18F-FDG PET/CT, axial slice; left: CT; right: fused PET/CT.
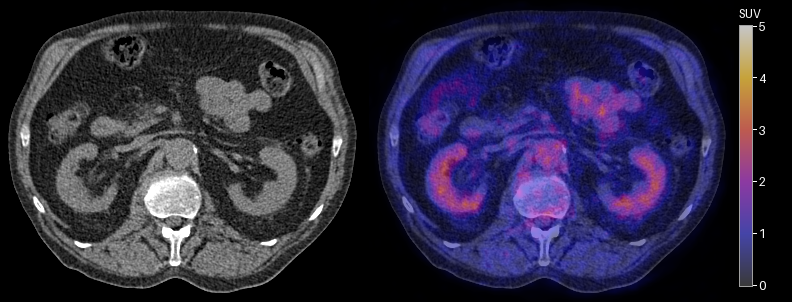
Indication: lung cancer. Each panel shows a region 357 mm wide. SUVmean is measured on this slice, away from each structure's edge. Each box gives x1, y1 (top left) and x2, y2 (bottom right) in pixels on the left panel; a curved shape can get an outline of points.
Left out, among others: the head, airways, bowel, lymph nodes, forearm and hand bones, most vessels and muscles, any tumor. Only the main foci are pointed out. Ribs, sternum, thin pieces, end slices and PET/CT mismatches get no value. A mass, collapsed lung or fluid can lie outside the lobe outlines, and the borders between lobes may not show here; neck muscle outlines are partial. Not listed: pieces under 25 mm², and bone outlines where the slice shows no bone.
Abdominal level.
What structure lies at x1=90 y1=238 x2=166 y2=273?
Right paraspinal muscles, mean SUV 0.9.
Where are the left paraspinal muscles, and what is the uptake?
At x1=184 y1=235 x2=260 y2=274; mean SUV 0.8.
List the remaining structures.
Left ribs: x1=333 y1=140 x2=341 y2=154 and x1=310 y1=204 x2=323 y2=219 and x1=261 y1=240 x2=277 y2=245
IVC: x1=132 y1=135 x2=149 y2=146
Left psoas muscle: x1=207 y1=200 x2=211 y2=216
Aorta: x1=165 y1=138 x2=195 y2=168; mean SUV 2.0
Right psoas muscle: x1=130 y1=203 x2=143 y2=225
Vertebra: x1=148 y1=177 x2=200 y2=217 and x1=162 y1=227 x2=189 y2=265; mean SUV 1.4
Left kidney: x1=228 y1=146 x2=297 y2=214; mean SUV 2.0
Right kidney: x1=56 y1=143 x2=117 y2=211; mean SUV 2.1
Pancreas: x1=124 y1=103 x2=158 y2=136; mean SUV 0.9
Right ribs: x1=21 y1=134 x2=29 y2=145 and x1=33 y1=197 x2=43 y2=211 and x1=75 y1=241 x2=89 y2=247